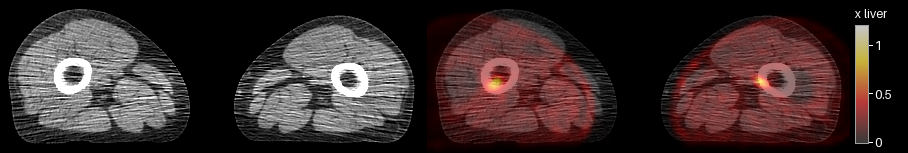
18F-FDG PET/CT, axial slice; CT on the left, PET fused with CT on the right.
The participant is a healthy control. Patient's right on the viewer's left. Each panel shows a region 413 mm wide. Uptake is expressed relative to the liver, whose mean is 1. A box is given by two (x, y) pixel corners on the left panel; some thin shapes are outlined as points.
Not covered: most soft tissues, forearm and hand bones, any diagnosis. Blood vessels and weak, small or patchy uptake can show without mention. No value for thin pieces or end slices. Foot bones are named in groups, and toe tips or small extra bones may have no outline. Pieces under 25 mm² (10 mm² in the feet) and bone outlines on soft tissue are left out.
Thighs.
[{"structure": "left femur", "location": "(331, 62)-(368, 97)", "uptake": "mean uptake 0.2 times the liver's"}, {"structure": "right femur", "location": "(54, 57)-(91, 94)", "uptake": "mean uptake 0.4 times the liver's"}]